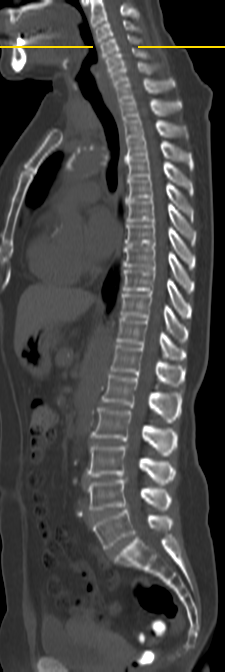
Sagittal CT along the spine; the yellow line, broken over the vertebra, marks the level of the next picture.
The slice is at C4.
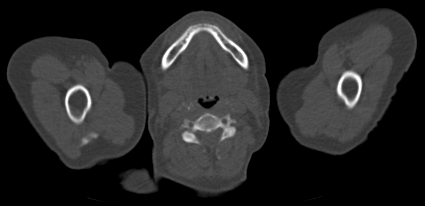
Transverse CT slice, bone window.
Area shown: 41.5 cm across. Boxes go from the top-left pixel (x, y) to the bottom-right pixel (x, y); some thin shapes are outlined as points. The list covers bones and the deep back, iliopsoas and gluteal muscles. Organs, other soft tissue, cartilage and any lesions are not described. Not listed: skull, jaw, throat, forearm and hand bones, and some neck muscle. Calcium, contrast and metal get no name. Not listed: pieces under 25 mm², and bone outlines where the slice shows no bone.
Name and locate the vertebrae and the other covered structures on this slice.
[{"structure": "C4 vertebra", "location": "(191, 114) to (235, 141) and (182, 134) to (198, 142) and (182, 119) to (189, 127)"}, {"structure": "part of C5", "location": "(184, 131) to (193, 136)"}, {"structure": "left humerus", "location": "(336, 70) to (361, 110)"}, {"structure": "right humerus", "location": "(65, 83) to (91, 125)"}, {"structure": "right scapula", "location": "(79, 133) to (97, 145)"}]